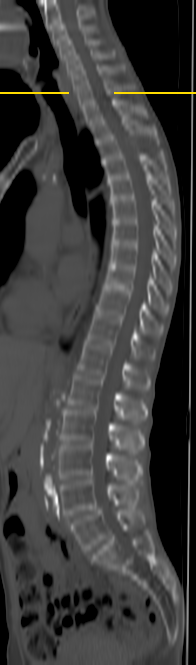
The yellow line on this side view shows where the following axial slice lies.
The line runs through the body of C7.
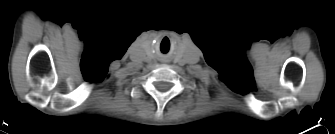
CT, axial slice, soft-tissue window.
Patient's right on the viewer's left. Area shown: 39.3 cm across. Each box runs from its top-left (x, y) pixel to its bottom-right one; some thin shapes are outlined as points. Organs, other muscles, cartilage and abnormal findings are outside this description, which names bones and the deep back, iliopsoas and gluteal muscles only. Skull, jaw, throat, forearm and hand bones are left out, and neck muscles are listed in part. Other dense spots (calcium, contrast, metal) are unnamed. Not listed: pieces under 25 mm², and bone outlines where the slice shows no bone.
[{"structure": "C7", "location": "outline (160, 67) (167, 67) (194, 83) (194, 87) (186, 87) (170, 98) (157, 115) (155, 99) (140, 83) (134, 83) (133, 80)"}, {"structure": "part of T1", "location": "(131, 88) to (139, 97)"}, {"structure": "left clavicle", "location": "(251, 98) to (264, 112)"}, {"structure": "right clavicle", "location": "(51, 85) to (88, 108)"}, {"structure": "left humerus", "location": "(280, 57) to (305, 92)"}, {"structure": "right humerus", "location": "(26, 44) to (56, 90)"}, {"structure": "left scapula", "location": "(281, 97) to (292, 102)"}, {"structure": "right scapula", "location": "(27, 90) to (50, 106)"}, {"structure": "left paraspinal muscles", "location": "(167, 99) to (186, 117)"}, {"structure": "right paraspinal muscles", "location": "(134, 95) to (153, 114)"}]